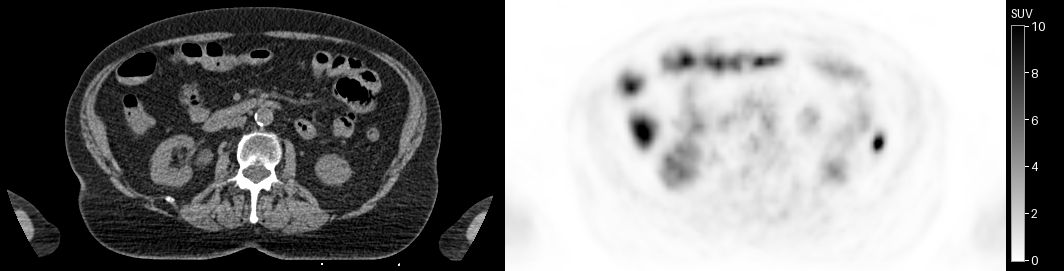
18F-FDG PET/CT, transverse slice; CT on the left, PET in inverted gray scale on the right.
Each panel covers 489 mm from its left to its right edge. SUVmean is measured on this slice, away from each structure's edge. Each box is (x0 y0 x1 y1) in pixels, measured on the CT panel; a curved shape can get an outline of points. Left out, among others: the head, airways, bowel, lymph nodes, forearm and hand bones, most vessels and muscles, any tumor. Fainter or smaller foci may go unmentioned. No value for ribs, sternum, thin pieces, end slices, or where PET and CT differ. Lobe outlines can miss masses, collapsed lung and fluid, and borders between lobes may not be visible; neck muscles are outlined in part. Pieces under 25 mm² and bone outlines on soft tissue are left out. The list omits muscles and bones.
Abdominal level.
The left kidney is at (315 154 351 184), SUVmean 2.9. The right kidney is at (150 134 194 186), SUVmean 3.7. Aorta, (255 108 272 126), SUVmean 2.8. Inferior vena cava at (229 116 246 126).
On PET there is increased uptake at (161 157 182 178), in or next to the right kidney (peak SUV 5.7 in this picture).
There is also increased uptake at (198 55 235 71), (162 52 191 69), (116 76 136 94), (247 56 273 66) and (368 135 378 151) (highest among them: peak above SUV 10, the top of the scale), outside the named organs. Uptake is also increased at (126 116 150 147) (peak above SUV 10, the top of the scale).